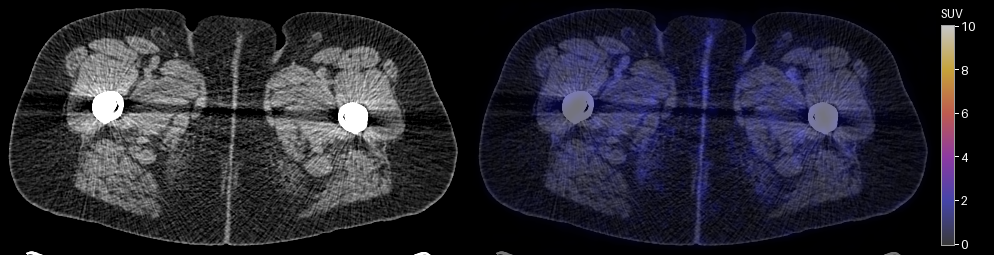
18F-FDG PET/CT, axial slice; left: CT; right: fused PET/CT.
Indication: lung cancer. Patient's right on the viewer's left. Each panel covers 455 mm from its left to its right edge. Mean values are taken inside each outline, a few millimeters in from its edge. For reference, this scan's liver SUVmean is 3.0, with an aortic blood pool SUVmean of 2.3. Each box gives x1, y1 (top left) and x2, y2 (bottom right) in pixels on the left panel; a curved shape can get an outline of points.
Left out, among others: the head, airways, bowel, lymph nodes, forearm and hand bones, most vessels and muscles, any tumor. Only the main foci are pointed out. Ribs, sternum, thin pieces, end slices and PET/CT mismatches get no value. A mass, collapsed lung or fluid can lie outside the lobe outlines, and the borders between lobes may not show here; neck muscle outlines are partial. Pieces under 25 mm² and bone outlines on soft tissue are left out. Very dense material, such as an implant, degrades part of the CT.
Level of the upper thighs, below the pelvic bones.
[{"structure": "left gluteus maximus", "location": "x1=324 y1=151 x2=384 y2=204", "uptake": "SUVmean 0.6"}, {"structure": "right gluteus maximus", "location": "x1=85 y1=142 x2=152 y2=210", "uptake": "SUVmean 0.6"}, {"structure": "left femur", "location": "x1=339 y1=102 x2=367 y2=133", "uptake": "SUVmean 0.5"}, {"structure": "right femur", "location": "x1=92 y1=90 x2=122 y2=123", "uptake": "SUVmean 0.5"}]